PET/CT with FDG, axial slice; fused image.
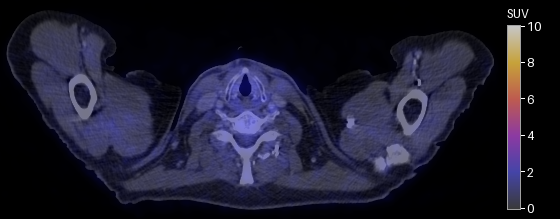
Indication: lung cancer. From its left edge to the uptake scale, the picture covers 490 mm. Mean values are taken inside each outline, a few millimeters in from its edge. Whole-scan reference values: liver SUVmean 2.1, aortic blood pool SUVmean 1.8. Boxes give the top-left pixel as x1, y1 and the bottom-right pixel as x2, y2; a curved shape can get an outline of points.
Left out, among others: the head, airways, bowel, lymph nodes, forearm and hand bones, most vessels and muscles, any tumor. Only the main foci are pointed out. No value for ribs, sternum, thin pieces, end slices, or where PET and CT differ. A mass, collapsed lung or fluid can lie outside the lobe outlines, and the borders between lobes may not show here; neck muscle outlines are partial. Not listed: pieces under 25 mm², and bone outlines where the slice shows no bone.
The slice passes through the lower neck.
Outlined structures:
- Left paraspinal muscles (part): x1=254 y1=158 x2=281 y2=179; mean SUV 0.9
- Right paraspinal muscles (part): x1=202 y1=149 x2=237 y2=176; mean SUV 0.9
- Left clavicle: x1=373 y1=158 x2=384 y2=170
- Left humerus: x1=397 y1=89 x2=426 y2=135; mean SUV 0.5
- Right humerus: x1=69 y1=74 x2=96 y2=119; mean SUV 0.6
- Left scapula: x1=385 y1=144 x2=409 y2=164
- Cervical vertebrae (parts of two levels): x1=218 y1=111 x2=278 y2=133 and outline 216,131 227,132 241,149 252,148 267,132 277,132 280,136 258,143 247,158 252,182 242,184 244,158 230,140 218,139 211,134; mean SUV 1.8